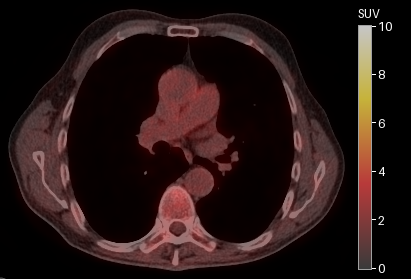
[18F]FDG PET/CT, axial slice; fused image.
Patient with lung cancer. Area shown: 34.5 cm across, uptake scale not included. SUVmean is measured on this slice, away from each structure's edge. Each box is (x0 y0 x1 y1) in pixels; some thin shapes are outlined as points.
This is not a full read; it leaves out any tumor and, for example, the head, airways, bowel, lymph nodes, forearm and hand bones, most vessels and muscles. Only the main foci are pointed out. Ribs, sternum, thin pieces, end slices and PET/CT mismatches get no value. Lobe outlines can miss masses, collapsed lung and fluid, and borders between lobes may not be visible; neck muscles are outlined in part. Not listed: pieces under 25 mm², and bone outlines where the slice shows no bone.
The slice passes through the chest.
| Structure | Location | Uptake |
|---|---|---|
| left lower lobe | (195 150 291 241) | SUVmean about 0.2 |
| right lower lobe | (70 145 188 241) | SUVmean about 0.3 |
| right middle lobe | (78 130 137 149) | - |
| left upper lobe | (190 38 293 155) | SUVmean about 0.3 |
| right upper lobe | (67 34 186 154) | SUVmean about 0.3 |
| aorta | (160 68 196 103) and (184 167 212 197) | SUVmean about 1.6 |
| pulmonary artery | (143 84 220 144) | SUVmean about 1.7 |
| left deep back muscles | (181 244 211 258) | SUVmean about 1.1 |
| right deep back muscles | (149 245 171 260) | SUVmean about 1.1 |
| left scapula | outline 321,162 324,164 325,170 313,197 294,217 290,217 291,212 299,209 311,197 315,186 314,174 | - |
| right scapula | outline 36,151 41,151 44,155 43,176 45,183 59,199 66,202 67,207 64,207 43,184 41,170 32,155 | - |
| sternum | (167 25 198 36) | - |
| vertebrae (parts of two levels) | (143 187 212 252) and (173 250 177 264) | SUVmean about 2.3 |
| right ribs | (95 41 111 60) and (63 98 72 121) and (58 130 66 150) and (61 165 68 187) and (72 202 85 229) and outline 157,218 161,223 158,233 141,248 115,251 98,243 137,241 153,228 | - |
| left ribs | (246 39 263 54) and (284 82 296 114) and (294 131 300 150) and (292 164 299 180) and (281 191 293 218) and (194 217 216 246) and (237 232 269 249) | - |